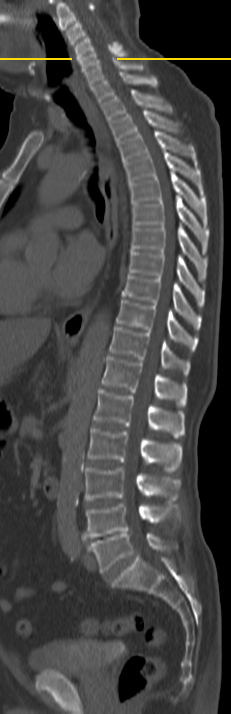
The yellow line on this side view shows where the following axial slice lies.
The line runs through the body of C5.
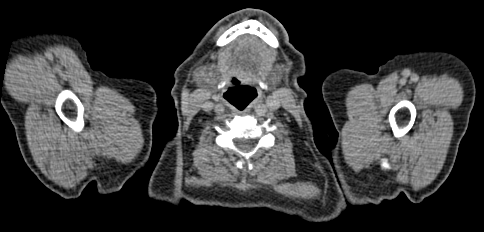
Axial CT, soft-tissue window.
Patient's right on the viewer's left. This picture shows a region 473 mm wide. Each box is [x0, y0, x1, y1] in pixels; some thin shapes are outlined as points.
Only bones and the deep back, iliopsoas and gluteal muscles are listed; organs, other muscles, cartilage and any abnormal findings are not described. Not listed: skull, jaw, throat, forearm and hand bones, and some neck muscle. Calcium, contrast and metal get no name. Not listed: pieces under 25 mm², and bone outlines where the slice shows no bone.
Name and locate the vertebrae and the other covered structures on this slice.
C5 vertebra at [215, 117, 276, 148]. Part of C6: [258, 134, 273, 145] and [243, 151, 254, 157]. Left humerus at [389, 100, 415, 138]. Right humerus: [55, 90, 83, 132]. The left scapula is at [382, 161, 389, 168]. Left deep back muscles (part) at [255, 158, 271, 176]. The right deep back muscles (part) are at [215, 161, 231, 176].